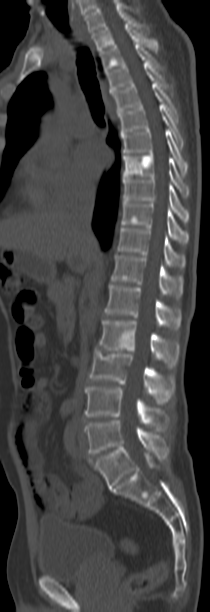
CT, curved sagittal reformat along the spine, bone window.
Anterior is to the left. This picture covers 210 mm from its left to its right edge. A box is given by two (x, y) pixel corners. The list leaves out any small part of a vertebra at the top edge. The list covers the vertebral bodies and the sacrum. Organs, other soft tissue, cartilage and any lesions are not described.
The vertebral bodies shown are:
C7: (79, 0)-(95, 10) (only partly shown)
T1: (87, 12)-(104, 29)
T2: (95, 31)-(111, 47)
T3: (101, 49)-(122, 68)
T4: (108, 68)-(130, 87)
T5: (114, 87)-(140, 108)
T6: (121, 109)-(146, 131)
T7: (124, 132)-(152, 152)
T8: (124, 156)-(153, 176)
T9: (124, 180)-(153, 200)
T10: (123, 204)-(153, 224)
T11: (118, 228)-(149, 251)
T12: (114, 255)-(145, 281)
L1: (108, 285)-(140, 314)
L2: (102, 321)-(136, 350)
L3: (93, 354)-(131, 380)
L4: (87, 387)-(122, 416)
L5: (87, 420)-(122, 452)
Sacrum and coccyx: (95, 444)-(188, 599)